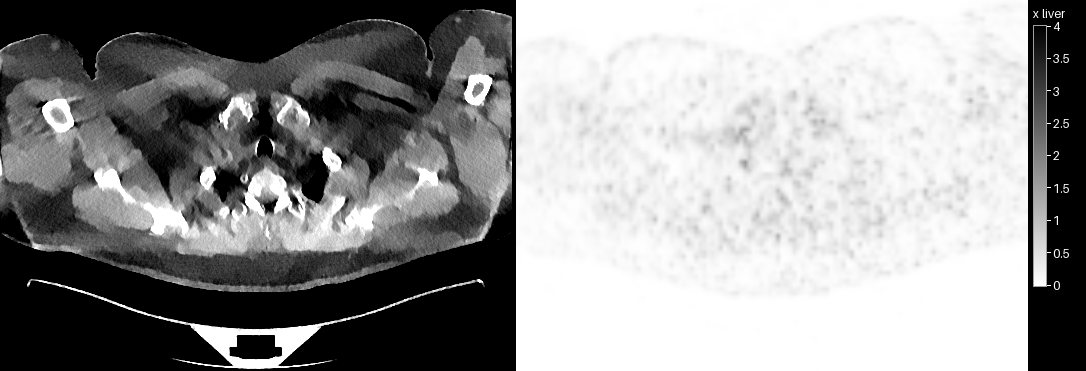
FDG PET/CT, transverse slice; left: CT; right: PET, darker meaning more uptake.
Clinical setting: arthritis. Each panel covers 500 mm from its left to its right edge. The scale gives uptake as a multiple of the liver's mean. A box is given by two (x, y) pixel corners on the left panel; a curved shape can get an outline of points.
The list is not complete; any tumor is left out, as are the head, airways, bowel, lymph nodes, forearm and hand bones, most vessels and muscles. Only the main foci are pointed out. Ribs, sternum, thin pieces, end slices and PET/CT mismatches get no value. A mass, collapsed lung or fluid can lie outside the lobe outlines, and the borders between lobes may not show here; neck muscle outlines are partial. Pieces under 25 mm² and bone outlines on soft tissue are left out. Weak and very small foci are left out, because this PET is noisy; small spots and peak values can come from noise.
Level of the thoracic inlet.
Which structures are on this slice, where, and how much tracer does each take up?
Structures:
- Left upper lobe: (302, 159)-(332, 201)
- Right upper lobe: (213, 178)-(226, 201)
- Left deep back muscles: (274, 213)-(303, 244); mean uptake 0.4 times the liver's
- Right deep back muscles: (232, 213)-(262, 243); mean uptake 0.5 times the liver's
- Left clavicle: (278, 98)-(309, 126); mean uptake 0.6 times the liver's
- Right clavicle: (219, 96)-(251, 126); mean uptake 0.5 times the liver's
- Left humerus: (467, 72)-(493, 103); mean uptake 0.2 times the liver's
- Right humerus: (41, 96)-(72, 132); mean uptake 0.3 times the liver's
- Left scapula: outline (419, 169) (436, 175) (438, 183) (435, 186) (422, 184) (404, 205) (390, 209) (388, 202) (374, 216) (369, 229) (358, 224) (348, 226) (347, 218) (355, 208) (374, 207) (387, 199) (393, 203) (402, 195) (406, 198) (418, 184); mean uptake 0.4 times the liver's
- Right scapula: outline (98, 169) (114, 169) (120, 186) (133, 201) (180, 212) (186, 222) (185, 232) (178, 227) (162, 235) (153, 232) (153, 216) (148, 209) (127, 203) (112, 187) (98, 187) (95, 180); mean uptake 0.3 times the liver's
- Vertebrae (parts of two levels): (249, 170)-(286, 194) and outline (282, 190) (290, 201) (300, 207) (303, 217) (296, 217) (288, 211) (286, 206) (276, 204) (279, 200) (279, 192) and (232, 195)-(258, 220); mean uptake 0.4 times the liver's
- Right ribs: (200, 167)-(213, 187) and (214, 205)-(230, 216)
- Left ribs: (321, 145)-(340, 169) and (296, 194)-(345, 216)